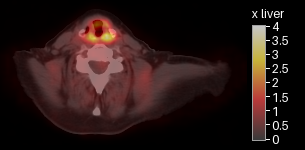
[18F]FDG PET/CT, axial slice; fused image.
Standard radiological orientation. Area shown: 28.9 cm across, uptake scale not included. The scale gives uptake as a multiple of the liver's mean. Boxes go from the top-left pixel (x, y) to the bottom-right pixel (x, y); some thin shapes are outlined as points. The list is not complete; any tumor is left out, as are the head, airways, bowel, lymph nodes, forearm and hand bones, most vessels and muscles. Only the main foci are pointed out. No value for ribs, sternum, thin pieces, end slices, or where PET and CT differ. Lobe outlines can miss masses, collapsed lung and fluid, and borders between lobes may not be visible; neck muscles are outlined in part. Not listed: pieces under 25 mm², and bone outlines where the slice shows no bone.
Level of the middle cervical spine.
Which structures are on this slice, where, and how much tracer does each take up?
Structures:
Left paraspinal muscles (part): (104, 79) to (125, 109); about 0.5 x liver
Right paraspinal muscles (part): (68, 78) to (91, 105); about 0.5 x liver
Vertebrae (parts of four levels): (77, 45) to (118, 59) and (76, 52) to (96, 71) and (103, 53) to (122, 72) and (86, 68) to (110, 93) and (93, 107) to (99, 114)
There is a focus of increased uptake in the middle of the neck, near the midline, next to the spine (up to 3.4 x liver), at (83, 20) to (116, 43).